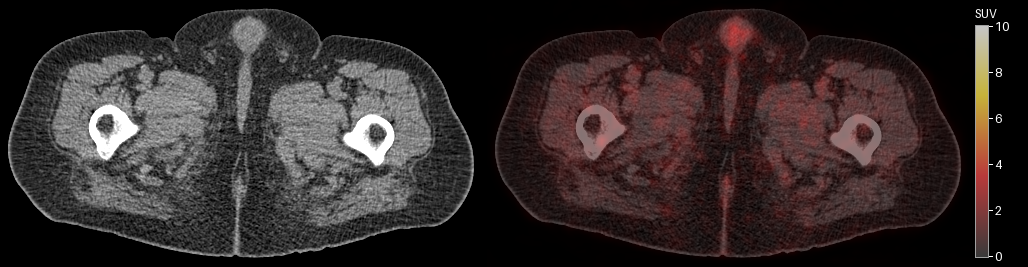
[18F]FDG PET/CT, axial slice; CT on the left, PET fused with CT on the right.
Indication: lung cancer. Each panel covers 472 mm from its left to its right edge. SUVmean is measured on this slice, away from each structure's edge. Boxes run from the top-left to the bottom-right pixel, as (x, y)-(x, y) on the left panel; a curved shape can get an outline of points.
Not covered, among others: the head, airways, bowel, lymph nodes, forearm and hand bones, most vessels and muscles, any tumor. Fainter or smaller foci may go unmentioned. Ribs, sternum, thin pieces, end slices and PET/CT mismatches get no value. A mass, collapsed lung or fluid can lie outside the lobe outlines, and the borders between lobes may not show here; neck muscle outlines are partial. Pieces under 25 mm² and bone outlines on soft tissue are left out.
Upper thighs.
[{"structure": "left gluteus maximus", "location": "(313, 176)-(406, 223)", "uptake": "SUVmean 0.6"}, {"structure": "right gluteus maximus", "location": "(78, 173)-(169, 217)", "uptake": "SUVmean 0.7"}, {"structure": "left femur", "location": "(342, 114)-(394, 164)", "uptake": "SUVmean 0.9"}, {"structure": "right femur", "location": "(89, 105)-(139, 158)", "uptake": "SUVmean 1.0"}]